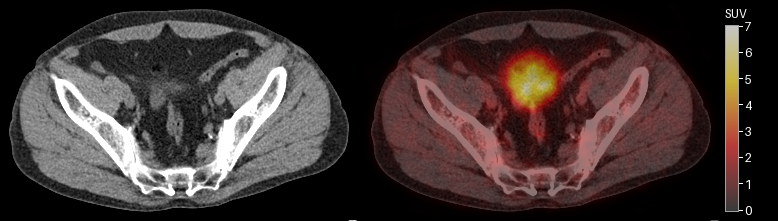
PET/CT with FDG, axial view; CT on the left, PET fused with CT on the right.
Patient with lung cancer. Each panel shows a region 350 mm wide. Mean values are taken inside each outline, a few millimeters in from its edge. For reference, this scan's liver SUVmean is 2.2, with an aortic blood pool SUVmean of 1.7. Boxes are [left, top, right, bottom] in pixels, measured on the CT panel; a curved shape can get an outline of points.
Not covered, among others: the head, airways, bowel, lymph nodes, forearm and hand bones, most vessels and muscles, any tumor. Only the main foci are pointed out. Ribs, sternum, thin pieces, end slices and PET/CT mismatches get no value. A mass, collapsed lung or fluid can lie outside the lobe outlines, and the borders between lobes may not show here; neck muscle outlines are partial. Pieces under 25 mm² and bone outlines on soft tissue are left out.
The slice passes through the pelvis.
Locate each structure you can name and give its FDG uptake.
Structures:
Left iliac artery: [218, 81, 223, 89]
Right iliac artery: [121, 83, 128, 89]
Left iliac vein: [214, 90, 223, 103]
Right iliac vein: [123, 90, 134, 106]
Left gluteus maximus: outline 312,140 319,143 319,153 305,165 260,177 233,193 221,194 221,187 230,183 241,169 258,157; mean SUV 0.5
Right gluteus maximus: [32, 150, 142, 200]; mean SUV 0.6
Left gluteus medius: outline 306,69 316,75 325,92 325,122 316,133 254,153 252,147 304,99; mean SUV 0.8
Right gluteus medius: outline 29,87 36,90 40,105 50,120 72,137 100,150 105,160 91,162 73,154 40,148 30,142 23,126 23,97; mean SUV 0.7
Left gluteus minimus: outline 297,64 305,67 305,76 296,103 270,125 261,126 288,91 289,70; mean SUV 0.7
Right gluteus minimus: outline 41,78 48,81 57,103 90,134 91,140 77,136 50,116 38,88; mean SUV 0.8
Left iliopsoas muscle: [223, 46, 282, 103]; mean SUV 0.7
Right iliopsoas muscle: [54, 63, 120, 113]; mean SUV 0.7
Left iliac bone: outline 275,67 285,70 282,97 251,135 230,170 226,171 220,156 224,124 257,93; mean SUV 1.0
Right iliac bone: outline 52,77 69,81 89,103 110,115 126,130 134,158 131,173 124,173 94,135 67,113; mean SUV 1.1
Sacrum: outline 220,130 219,156 225,176 216,190 198,188 189,196 186,184 177,183 173,194 162,190 143,193 132,179 135,154 129,135 136,143 140,163 151,169 150,176 157,184 166,180 158,171 174,167 191,167 194,169 193,180 202,183 211,171 207,164 213,163 217,157; mean SUV 0.8
There is increased uptake at [148, 62, 191, 105] (SUV up to 6.7 here).